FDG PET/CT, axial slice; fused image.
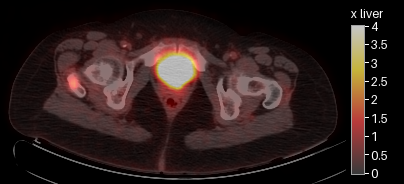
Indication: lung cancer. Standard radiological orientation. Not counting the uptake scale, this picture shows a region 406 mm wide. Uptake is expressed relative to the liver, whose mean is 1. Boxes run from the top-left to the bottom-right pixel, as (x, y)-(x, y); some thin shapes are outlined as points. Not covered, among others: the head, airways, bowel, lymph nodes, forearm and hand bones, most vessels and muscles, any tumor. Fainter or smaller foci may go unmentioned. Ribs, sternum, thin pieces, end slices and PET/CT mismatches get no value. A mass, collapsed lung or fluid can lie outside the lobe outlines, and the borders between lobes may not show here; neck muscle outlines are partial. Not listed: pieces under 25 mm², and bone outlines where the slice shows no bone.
Pelvis.
The urinary bladder is at (153, 53)-(196, 83), peak over 4 x liver, where the scale ends. The left femoral artery is at (230, 52)-(236, 58). The right femoral artery is at (120, 41)-(126, 46). Left femoral vein: (223, 54)-(228, 59). Right femoral vein: (127, 44)-(131, 48). Left gluteus maximus (187, 106)-(291, 149): mean uptake 0.2 times the liver's. The right gluteus maximus is at outline (59, 91) (99, 114) (142, 131) (145, 137) (140, 141) (129, 140) (60, 116) (50, 108) (51, 100), mean uptake 0.3 times the liver's. Right gluteus medius at (58, 62)-(68, 86). Left iliopsoas, (236, 56)-(258, 73), mean uptake 0.3 times the liver's. Right iliopsoas (97, 40)-(119, 53): mean uptake 0.4 times the liver's. The left acetabulum and ischium are at (217, 81)-(240, 119), mean uptake 0.4 times the liver's. Left pubic bone: (179, 45)-(205, 71). Right acetabulum and ischium, (103, 60)-(135, 109), mean uptake 0.5 times the liver's. Right pubic bone at (138, 43)-(168, 66). Left femur (230, 74)-(281, 108): mean uptake 0.2 times the liver's. Right femur, (84, 56)-(122, 86) and (68, 74)-(84, 95), mean uptake 0.4 times the liver's.